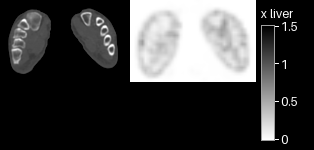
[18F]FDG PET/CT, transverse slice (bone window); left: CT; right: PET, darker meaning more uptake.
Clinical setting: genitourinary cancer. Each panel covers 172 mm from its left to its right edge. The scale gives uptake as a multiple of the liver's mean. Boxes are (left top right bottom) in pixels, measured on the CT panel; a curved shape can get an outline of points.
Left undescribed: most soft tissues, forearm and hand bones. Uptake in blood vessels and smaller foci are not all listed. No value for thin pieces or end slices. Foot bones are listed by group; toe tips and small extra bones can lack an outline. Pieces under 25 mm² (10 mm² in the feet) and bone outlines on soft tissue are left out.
The slice passes through the ankles or feet.
Structures:
- Left metatarsal bones: outline 83,12 90,12 93,17 102,18 114,45 112,56 109,55 103,43 99,27 93,21 88,26 82,20 81,13; mean uptake 0.2 times the liver's
- Right metatarsal bones: (11 12 41 63); mean uptake 0.1 times the liver's